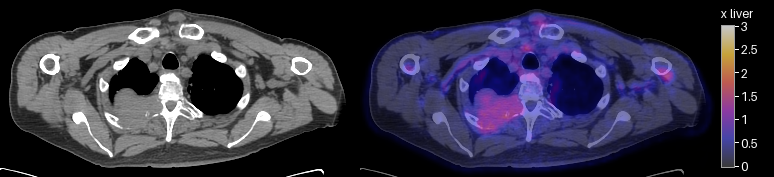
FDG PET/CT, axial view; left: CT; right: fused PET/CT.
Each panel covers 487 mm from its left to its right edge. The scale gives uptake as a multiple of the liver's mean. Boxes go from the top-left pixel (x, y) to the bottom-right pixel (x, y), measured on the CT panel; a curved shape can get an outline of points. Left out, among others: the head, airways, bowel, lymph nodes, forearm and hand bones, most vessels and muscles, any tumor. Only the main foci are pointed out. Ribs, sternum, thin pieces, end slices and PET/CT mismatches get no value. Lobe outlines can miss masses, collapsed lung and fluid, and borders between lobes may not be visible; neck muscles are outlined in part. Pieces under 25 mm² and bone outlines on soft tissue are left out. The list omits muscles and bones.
Lower neck and top of the chest.
[{"structure": "left upper lobe", "location": "(188, 57) to (240, 113)", "uptake": "mean uptake 0.4 times the liver's"}, {"structure": "right upper lobe", "location": "(112, 60) to (156, 93)", "uptake": "mean uptake 0.5 times the liver's"}]